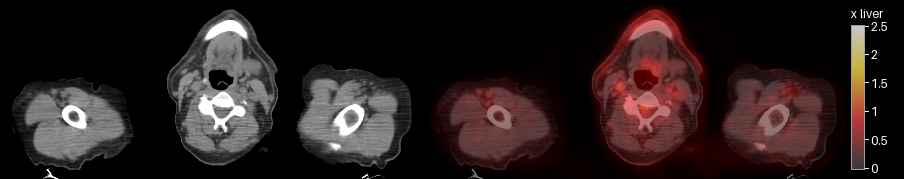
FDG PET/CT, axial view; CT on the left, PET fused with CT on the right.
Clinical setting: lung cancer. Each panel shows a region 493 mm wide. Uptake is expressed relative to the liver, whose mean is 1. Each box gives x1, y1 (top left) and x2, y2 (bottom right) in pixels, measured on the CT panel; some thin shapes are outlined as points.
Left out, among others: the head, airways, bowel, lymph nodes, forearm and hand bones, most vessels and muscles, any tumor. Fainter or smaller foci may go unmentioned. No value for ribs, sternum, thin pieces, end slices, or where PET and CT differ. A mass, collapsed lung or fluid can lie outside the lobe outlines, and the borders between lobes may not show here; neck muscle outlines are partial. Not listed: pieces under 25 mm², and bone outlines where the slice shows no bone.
Level of the middle cervical spine.
| Structure | Location | Uptake |
|---|---|---|
| left humerus | x1=336 y1=104 x2=364 y2=134 | mean uptake 0.3 times the liver's |
| right humerus | x1=62 y1=105 x2=84 y2=127 | mean uptake 0.3 times the liver's |
| cervical vertebrae (parts of two levels) | outline 221,92 231,98 232,104 210,104 219,119 225,118 233,110 244,111 242,115 231,115 223,123 224,128 216,127 213,116 203,113 199,108 203,95 210,103 and x1=234 y1=107 x2=242 y2=109 | - |